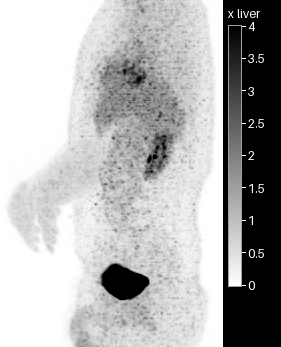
MIP of an FDG PET scan, seen from the left side, shoulders to thighs, in inverted gray scale.
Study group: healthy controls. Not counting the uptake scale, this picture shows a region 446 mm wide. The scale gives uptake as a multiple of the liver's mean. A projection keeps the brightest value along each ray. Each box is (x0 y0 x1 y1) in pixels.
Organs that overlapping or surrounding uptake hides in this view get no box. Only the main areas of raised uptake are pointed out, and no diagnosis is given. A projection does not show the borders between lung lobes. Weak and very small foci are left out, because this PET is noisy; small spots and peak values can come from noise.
Heart, (90 41 157 99), peak above 4 times the liver's mean, the top of the scale. The liver is at (89 70 186 154), projected value about 1.7 x the liver's mean. Urinary bladder, (99 263 149 302), peak above 4 times the liver's mean, the top of the scale. The kidney region is at (132 122 176 182), peak above 4 times the liver's mean, the top of the scale.